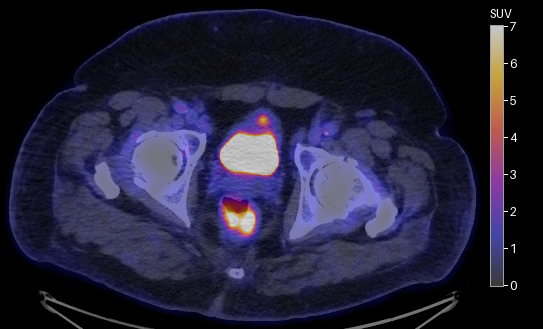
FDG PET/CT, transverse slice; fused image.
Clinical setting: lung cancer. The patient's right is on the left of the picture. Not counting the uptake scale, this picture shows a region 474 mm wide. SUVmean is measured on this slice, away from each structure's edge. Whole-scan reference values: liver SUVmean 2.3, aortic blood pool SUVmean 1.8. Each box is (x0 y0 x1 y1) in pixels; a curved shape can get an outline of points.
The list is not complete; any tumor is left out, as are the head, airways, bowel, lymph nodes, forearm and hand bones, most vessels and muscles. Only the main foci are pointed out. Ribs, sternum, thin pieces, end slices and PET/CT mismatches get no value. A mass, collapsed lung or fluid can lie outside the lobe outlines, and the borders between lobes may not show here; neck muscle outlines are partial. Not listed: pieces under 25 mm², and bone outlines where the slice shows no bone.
The slice passes through the pelvis.
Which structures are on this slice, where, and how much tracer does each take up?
[{"structure": "urinary bladder", "location": "(217 109 281 173)", "uptake": "peak above SUV 7, the top of the scale"}, {"structure": "left external iliac or femoral artery", "location": "(323 123 338 135)"}, {"structure": "right external iliac or femoral artery", "location": "(174 101 186 113)"}, {"structure": "left external iliac or femoral vein", "location": "(307 127 321 143)"}, {"structure": "right external iliac or femoral vein", "location": "(185 110 197 123)"}, {"structure": "left gluteus maximus", "location": "(261 225 423 294)", "uptake": "SUVmean 0.5"}, {"structure": "right gluteus maximus", "location": "(57 190 198 279)", "uptake": "SUVmean 0.5"}, {"structure": "right gluteus medius", "location": "(62 139 96 185)", "uptake": "SUVmean 0.6"}, {"structure": "left iliopsoas", "location": "(334 129 374 166)", "uptake": "SUVmean 0.6"}, {"structure": "right iliopsoas", "location": "(130 98 174 128)", "uptake": "SUVmean 0.6"}, {"structure": "left hip bone around the acetabulum", "location": "(289 145 346 238)", "uptake": "SUVmean 1.1"}, {"structure": "right hip bone around the acetabulum", "location": "(140 130 205 225)", "uptake": "SUVmean 1.1"}, {"structure": "right acetabulum", "location": "(145 132 154 137)"}, {"structure": "coccyx or lowest sacrum", "location": "(228 269 243 278)"}, {"structure": "left femur", "location": "(314 161 395 235)", "uptake": "SUVmean 0.6"}, {"structure": "right femur", "location": "(129 137 181 184) and (95 162 118 197)", "uptake": "SUVmean 0.4"}]
On PET there is increased uptake at (219 132 278 175) and (259 116 266 124), in or next to the urinary bladder (highest among them: peak above SUV 7, the top of the scale).
There is increased uptake outside the named organs at (223 204 255 234) (peak above SUV 7, the top of the scale).